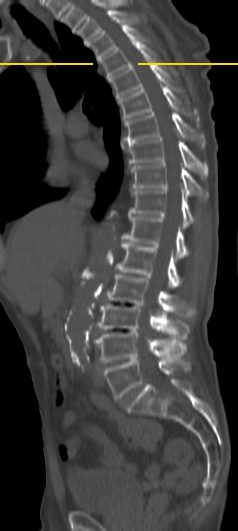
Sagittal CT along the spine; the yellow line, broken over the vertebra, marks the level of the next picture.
Level: T5.
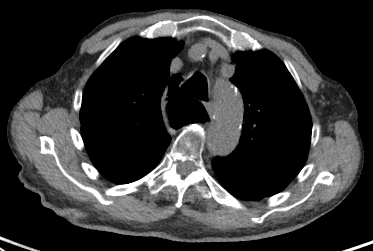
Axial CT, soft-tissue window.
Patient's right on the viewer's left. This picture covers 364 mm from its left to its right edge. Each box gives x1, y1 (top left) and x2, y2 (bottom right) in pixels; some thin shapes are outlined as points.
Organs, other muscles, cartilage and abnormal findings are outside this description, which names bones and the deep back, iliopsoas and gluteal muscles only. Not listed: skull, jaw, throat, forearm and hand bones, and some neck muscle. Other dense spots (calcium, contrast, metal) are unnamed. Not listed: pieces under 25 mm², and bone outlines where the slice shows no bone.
On this slice:
- T5 vertebra: x1=170 y1=126 x2=203 y2=164 and x1=174 y1=174 x2=200 y2=205
- Part of T6: x1=149 y1=166 x2=180 y2=192 and x1=186 y1=172 x2=198 y2=180 and x1=201 y1=188 x2=209 y2=197
- Sternum: x1=174 y1=16 x2=236 y2=44
- Left scapula: outline 324,171 332,175 332,180 327,184 317,183 303,201 285,210 275,210 259,222 253,219 273,208 287,207 303,199 311,190 317,176
- Right scapula: outline 44,136 53,141 58,162 64,171 78,183 98,191 105,200 109,201 108,203 102,202 93,193 76,184 62,171 52,154 41,151 40,139
- Left deep back muscles: x1=186 y1=188 x2=212 y2=210
- Right deep back muscles: x1=145 y1=186 x2=176 y2=207
- Right ribs: x1=139 y1=26 x2=154 y2=38 and x1=96 y1=41 x2=118 y2=66 and x1=74 y1=92 x2=81 y2=111 and x1=72 y1=130 x2=83 y2=149 and outline 166,157 165,168 149,183 144,182 136,190 124,194 108,192 114,187 143,178 and x1=83 y1=164 x2=97 y2=178
- Left ribs: x1=252 y1=40 x2=261 y2=50 and x1=286 y1=63 x2=301 y2=88 and x1=311 y1=127 x2=318 y2=146 and x1=298 y1=166 x2=311 y2=181 and outline 204,170 240,207 221,202 213,196 212,190 204,178 and x1=269 y1=194 x2=287 y2=205